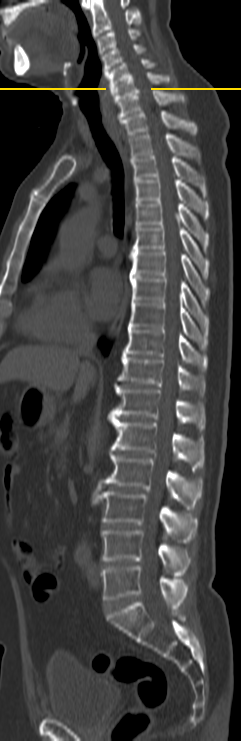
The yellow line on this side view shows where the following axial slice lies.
The line crosses the C6 vertebral body.
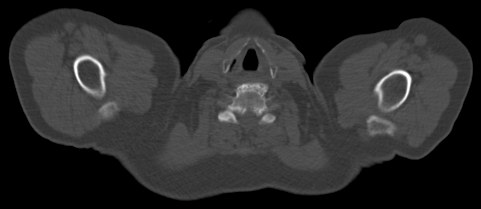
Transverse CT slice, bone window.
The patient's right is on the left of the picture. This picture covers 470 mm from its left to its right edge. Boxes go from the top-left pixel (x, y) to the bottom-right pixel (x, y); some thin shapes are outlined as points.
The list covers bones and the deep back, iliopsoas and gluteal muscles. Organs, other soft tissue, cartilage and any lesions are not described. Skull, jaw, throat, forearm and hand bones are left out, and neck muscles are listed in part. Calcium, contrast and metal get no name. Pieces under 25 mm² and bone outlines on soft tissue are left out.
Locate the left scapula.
At (367, 115) to (396, 135).
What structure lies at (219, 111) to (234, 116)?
Part of C7.
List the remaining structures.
Right humerus: (73, 54) to (106, 98)
Right scapula: (95, 102) to (117, 120)
Left paraspinal muscles (part): (253, 125) to (281, 150)
C6: (218, 86) to (278, 113) and (259, 114) to (274, 123) and (218, 116) to (237, 123)
Left humerus: (372, 69) to (411, 114)
Right paraspinal muscles (part): (207, 124) to (237, 149)